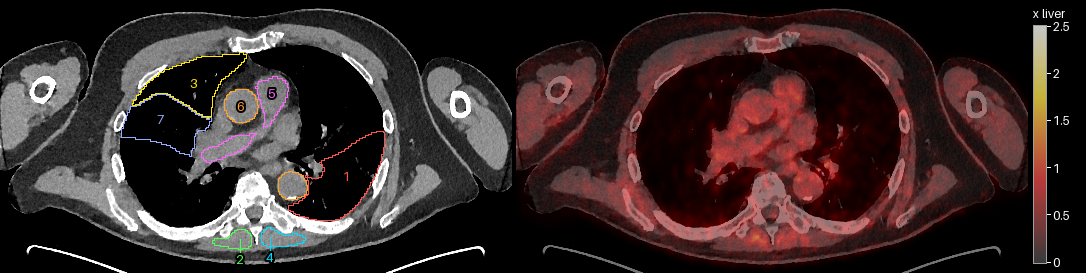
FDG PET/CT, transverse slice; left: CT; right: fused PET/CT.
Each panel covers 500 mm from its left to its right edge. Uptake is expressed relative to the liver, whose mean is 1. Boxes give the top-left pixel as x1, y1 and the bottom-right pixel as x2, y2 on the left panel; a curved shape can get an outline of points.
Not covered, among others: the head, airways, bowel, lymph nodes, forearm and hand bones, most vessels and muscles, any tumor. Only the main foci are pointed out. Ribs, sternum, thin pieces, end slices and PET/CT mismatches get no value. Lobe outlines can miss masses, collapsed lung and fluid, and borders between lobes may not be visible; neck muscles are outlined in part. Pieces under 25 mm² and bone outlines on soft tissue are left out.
Thoracic level.
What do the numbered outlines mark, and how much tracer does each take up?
1: lower lobe of the left lung, about 0.2 x liver
2: right paraspinal muscles, about 0.9 x liver
3: upper lobe of the right lung, about 0.1 x liver
4: left paraspinal muscles, about 0.7 x liver
5: pulmonary artery, about 0.8 x liver
6: aorta, about 0.7 x liver
7: middle lobe of the right lung, about 0.1 x liver
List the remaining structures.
Lower lobe of the right lung: x1=120 y1=138 x2=241 y2=227; about 0.2 x liver
Upper lobe of the left lung: x1=250 y1=45 x2=383 y2=161; about 0.2 x liver
Left humerus: x1=450 y1=89 x2=470 y2=118; about 0.2 x liver
Right humerus: x1=29 y1=76 x2=54 y2=102; about 0.3 x liver
Left scapula: x1=382 y1=214 x2=390 y2=225
Right scapula: outline 107,191 111,191 117,207 134,221 135,228 127,227 122,220 113,214
Sternum: x1=233 y1=34 x2=270 y2=52
Vertebrae (parts of two levels): x1=236 y1=172 x2=263 y2=196 and outline 255,200 266,201 273,215 291,224 291,233 282,233 271,223 261,222 264,211 258,205 249,205 244,211 249,222 239,225 228,237 219,236 218,232 239,216 242,205 and x1=253 y1=229 x2=260 y2=245
Right ribs: x1=138 y1=66 x2=165 y2=88 and x1=114 y1=112 x2=125 y2=131 and x1=112 y1=153 x2=125 y2=182 and outline 233,200 237,204 237,214 213,236 196,239 161,236 143,222 138,212 140,210 169,227 196,227 218,218 230,208
Left ribs: x1=343 y1=55 x2=371 y2=83 and x1=383 y1=110 x2=393 y2=132 and x1=372 y1=160 x2=388 y2=199 and outline 272,199 299,218 326,222 350,218 351,222 337,232 311,231 276,215 271,209